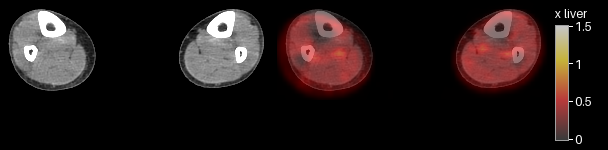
[18F]FDG PET/CT, axial view; CT on the left, PET fused with CT on the right.
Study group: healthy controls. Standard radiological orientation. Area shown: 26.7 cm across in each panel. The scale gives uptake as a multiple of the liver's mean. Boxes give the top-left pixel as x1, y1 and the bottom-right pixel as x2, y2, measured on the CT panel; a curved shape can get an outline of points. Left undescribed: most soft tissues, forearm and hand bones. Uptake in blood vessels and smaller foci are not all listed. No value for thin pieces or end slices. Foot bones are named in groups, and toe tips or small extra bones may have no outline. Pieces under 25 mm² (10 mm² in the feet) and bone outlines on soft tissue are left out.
The slice passes through the lower legs.
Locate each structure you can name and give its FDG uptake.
The left fibula is at x1=235 y1=47 x2=246 y2=62. The right fibula is at x1=24 y1=45 x2=37 y2=61. Left tibia, x1=207 y1=11 x2=235 y2=38, mean uptake 0.2 times the liver's. Right tibia, x1=38 y1=11 x2=65 y2=37, mean uptake 0.3 times the liver's.